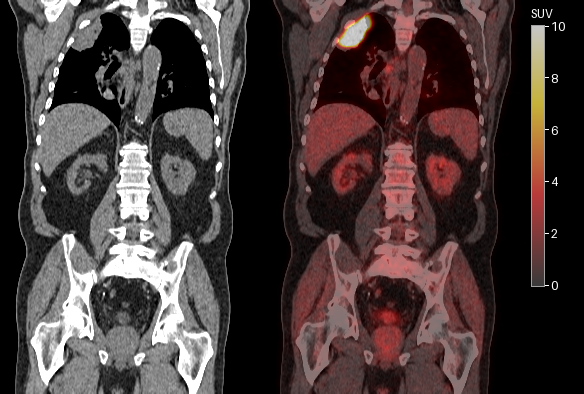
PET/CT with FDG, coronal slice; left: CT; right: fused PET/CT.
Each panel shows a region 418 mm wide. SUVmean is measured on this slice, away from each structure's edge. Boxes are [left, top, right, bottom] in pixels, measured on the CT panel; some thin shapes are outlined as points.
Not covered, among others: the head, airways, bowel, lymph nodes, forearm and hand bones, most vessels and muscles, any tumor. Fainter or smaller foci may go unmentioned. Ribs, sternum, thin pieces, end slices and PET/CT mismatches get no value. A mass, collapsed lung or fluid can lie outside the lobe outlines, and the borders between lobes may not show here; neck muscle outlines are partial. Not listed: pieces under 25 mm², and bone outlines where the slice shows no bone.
The plane lies in the back part of the trunk.
Structures:
- Urinary bladder: [117, 311, 129, 322]
- Left kidney: [160, 154, 194, 192]; SUVmean about 2.6
- Right kidney: [66, 152, 107, 194]; SUVmean about 2.2
- Liver: [38, 103, 110, 175]; SUVmean about 2.0
- Left lower lobe: [153, 54, 212, 119]; SUVmean about 0.8
- Right lower lobe: outline 95,68 97,68 94,71 94,82 103,88 102,97 107,101 115,99 119,107 120,117 117,127 105,113 86,102 62,102 50,108 58,79 63,79 64,77 71,77 72,79 73,77 91,77 and [111, 88, 115, 95]; SUVmean about 0.7
- Right middle lobe: [59, 66, 94, 78]
- Left upper lobe: [151, 19, 203, 59]; SUVmean about 0.5
- Right upper lobe: outline 106,13 117,17 124,26 127,40 129,41 129,46 126,50 115,50 113,48 110,52 101,53 101,59 105,63 97,67 87,67 86,65 64,65 61,67 69,49 80,53 86,49 93,48 109,23; SUVmean about 0.6
- Spleen: [162, 109, 212, 158]; SUVmean about 1.9
- Aorta: [135, 47, 160, 123]; SUVmean about 1.5
- Left gluteus medius: [185, 251, 216, 327]; SUVmean about 1.3
- Right gluteus medius: [28, 240, 61, 324]; SUVmean about 1.4
- Left gluteus minimus: outline 181,281 184,281 185,299 196,327 189,324 181,307 178,295; SUVmean about 1.4
- Right gluteus minimus: outline 64,270 70,285 68,295 61,304 60,309 51,314 49,318 42,320 43,315 50,309 58,294; SUVmean about 1.5
- Left psoas: [150, 176, 169, 239]; SUVmean about 0.8
- Left iliacus: [168, 253, 171, 258]
- Right psoas: [93, 176, 116, 245]; SUVmean about 0.7
- Right iliopsoas: [73, 244, 91, 269]; SUVmean about 0.8
- Left ilium and acetabulum: [152, 242, 192, 344]; SUVmean about 1.1
- Left inferior pubic (ischiopubic) ramus: [134, 353, 144, 365]
- Left ilium: [165, 261, 167, 264]
- Right ilium and acetabulum: [62, 233, 93, 339]; SUVmean about 1.1
- Right inferior pubic (ischiopubic) ramus: [98, 351, 107, 363]
- Sacrum: [95, 257, 161, 286]; SUVmean about 2.1
- Left femur: [163, 321, 212, 393]; SUVmean about 0.7
- Right femur: [31, 310, 83, 384]; SUVmean about 0.8
- Right humerus: [40, 0, 58, 7]; SUVmean about 0.6
- Left scapula: outline 196,0 214,0 214,7 220,13 217,33 222,71 221,87 219,85 221,68 218,59 216,26 207,13 197,7; SUVmean about 1.0
- Right scapula: [45, 0, 79, 22]; SUVmean about 1.0
- Vertebrae (parts of 12 levels): [148, 0, 153, 3] and [119, 0, 136, 7] and [148, 2, 165, 12] and [130, 11, 152, 29] and [130, 30, 146, 42] and [132, 45, 143, 50] and [123, 143, 146, 147] and [119, 150, 150, 166] and [116, 169, 148, 187] and [117, 189, 148, 205] and [120, 208, 147, 219] and [109, 227, 124, 237] and [139, 229, 153, 239] and [109, 244, 155, 258]; SUVmean about 2.2
- Right ribs: [108, 2, 118, 8] and [123, 11, 130, 18] and [79, 21, 89, 27] and [67, 38, 73, 46] and [59, 53, 63, 61] and [53, 68, 58, 76] and [48, 83, 53, 91] and [46, 98, 51, 108] and [39, 114, 44, 125] and [36, 135, 40, 145] and [35, 163, 38, 168] and [41, 186, 45, 190]
- Left ribs: outline 161,11 171,13 172,15 182,15 188,19 188,23 178,20 177,18 172,18 171,16 166,16 165,18 153,18 152,20 154,15 156,13 160,13 and [194, 30, 200, 38] and [202, 45, 206, 53] and [207, 60, 210, 70] and [208, 79, 213, 87] and [210, 94, 214, 104] and [214, 114, 217, 125] and [216, 137, 218, 145] and [216, 161, 220, 170] and [210, 191, 214, 198]
An area of increased uptake lies in the chest, right of the midline, next to the right upper lobe, covering [72, 13, 107, 48]; peak over SUV 10, where the scale ends. A focus of increased uptake lies in the chest, right of the midline, at [120, 66, 126, 72]; peak SUV 3.7 in this picture.